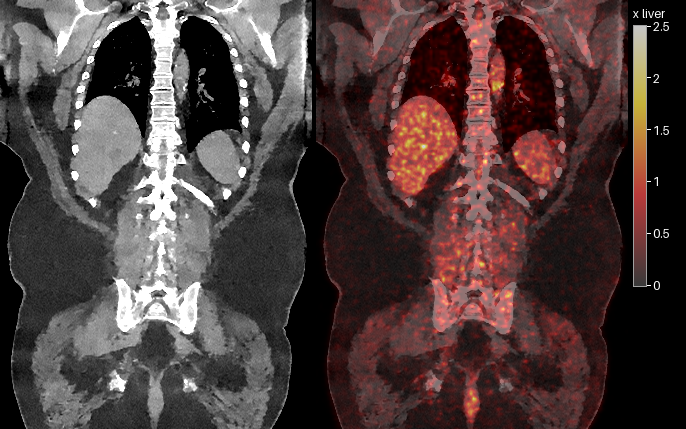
PET/CT with FDG, coronal view; left: CT; right: fused PET/CT.
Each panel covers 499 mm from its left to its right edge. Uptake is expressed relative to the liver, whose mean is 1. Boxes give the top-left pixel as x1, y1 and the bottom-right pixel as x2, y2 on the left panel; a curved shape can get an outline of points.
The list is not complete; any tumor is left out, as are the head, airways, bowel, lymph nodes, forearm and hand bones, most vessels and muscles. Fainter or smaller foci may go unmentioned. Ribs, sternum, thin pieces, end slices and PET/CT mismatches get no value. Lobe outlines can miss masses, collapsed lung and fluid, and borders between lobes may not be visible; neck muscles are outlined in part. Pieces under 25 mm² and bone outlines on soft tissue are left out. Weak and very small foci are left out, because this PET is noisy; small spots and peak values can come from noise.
The plane lies in the back part of the trunk.
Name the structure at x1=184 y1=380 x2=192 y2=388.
Left ischium.
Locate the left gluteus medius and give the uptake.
At x1=199 y1=290 x2=235 y2=353; mean uptake 0.2 times the liver's.
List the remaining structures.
Left upper lobe: x1=180 y1=15 x2=230 y2=62; mean uptake 0.2 times the liver's
Right scapula: outline 75,0 82,0 85,7 93,11 105,8 106,10 99,13 80,15 76,19 61,52 57,53 58,33 60,30 67,30 77,14; mean uptake 0.2 times the liver's
Left lower lobe: x1=186 y1=55 x2=240 y2=149; mean uptake 0.2 times the liver's
Left scapula: outline 236,0 242,0 237,9 244,14 247,11 247,14 251,15 252,22 256,25 256,28 261,33 267,31 270,36 270,44 275,58 274,65 271,62 271,58 266,54 257,31 247,17 245,18 241,14 235,15 233,13 236,12 235,10 226,10 222,13 221,10 215,9 229,8 236,3; mean uptake 0.5 times the liver's
Spleen: x1=196 y1=130 x2=238 y2=183; mean uptake 0.8 times the liver's
Aorta: x1=174 y1=50 x2=188 y2=97; mean uptake 0.9 times the liver's
Right ilium: x1=115 y1=279 x2=131 y2=330; mean uptake 0.6 times the liver's
Sacrum: x1=143 y1=295 x2=181 y2=327 and x1=129 y1=291 x2=150 y2=324; mean uptake 0.5 times the liver's
Left ribs: x1=180 y1=16 x2=185 y2=20 and x1=200 y1=16 x2=217 y2=23 and x1=176 y1=30 x2=178 y2=35 and x1=225 y1=34 x2=231 y2=40 and x1=230 y1=49 x2=236 y2=55 and x1=235 y1=65 x2=241 y2=72 and x1=240 y1=80 x2=246 y2=88 and x1=240 y1=98 x2=246 y2=107 and x1=242 y1=116 x2=248 y2=127 and x1=175 y1=120 x2=178 y2=125 and x1=174 y1=134 x2=180 y2=144 and x1=243 y1=141 x2=248 y2=152 and x1=177 y1=155 x2=184 y2=163 and x1=239 y1=168 x2=246 y2=177 and outline 181,181 201,191 201,193 211,201 213,207 197,198 189,189 184,187 and x1=223 y1=190 x2=229 y2=199
Right deep back muscles: x1=116 y1=221 x2=156 y2=287; mean uptake 0.7 times the liver's
Liver: x1=77 y1=94 x2=140 y2=193; mean uptake on this slice 1.0 times the whole liver's mean
Left gluteus maximus: x1=204 y1=309 x2=269 y2=428; mean uptake 0.3 times the liver's
Right ischium: x1=110 y1=373 x2=125 y2=390
Right upper lobe: x1=94 y1=15 x2=150 y2=58; mean uptake 0.2 times the liver's
Right gluteus maximus: x1=35 y1=303 x2=88 y2=428; mean uptake 0.2 times the liver's
Left deep back muscles: x1=166 y1=194 x2=207 y2=287; mean uptake 0.5 times the liver's
Right gluteus medius: x1=73 y1=284 x2=117 y2=347; mean uptake 0.2 times the liver's
Vertebrae (parts of 18 levels): x1=149 y1=0 x2=159 y2=4 and x1=165 y1=0 x2=171 y2=3 and x1=168 y1=0 x2=186 y2=13 and x1=138 y1=1 x2=157 y2=14 and x1=149 y1=14 x2=176 y2=32 and x1=154 y1=33 x2=174 y2=45 and x1=155 y1=48 x2=172 y2=59 and x1=154 y1=60 x2=171 y2=74 and x1=151 y1=75 x2=172 y2=88 and x1=151 y1=90 x2=174 y2=103 and x1=151 y1=105 x2=176 y2=119 and x1=149 y1=121 x2=176 y2=134 and x1=151 y1=136 x2=163 y2=149 and x1=166 y1=138 x2=173 y2=147 and x1=149 y1=154 x2=156 y2=164 and x1=168 y1=154 x2=174 y2=167 and x1=163 y1=169 x2=177 y2=195 and x1=147 y1=170 x2=159 y2=194 and outline 154,188 154,194 157,199 162,199 164,196 168,199 170,189 177,196 176,199 171,198 168,201 170,217 161,209 158,217 155,218 155,205 153,202 138,202 140,196 150,194 and x1=149 y1=210 x2=153 y2=218 and x1=170 y1=210 x2=174 y2=218 and x1=135 y1=214 x2=141 y2=218 and x1=185 y1=214 x2=187 y2=217 and x1=157 y1=220 x2=165 y2=233 and x1=149 y1=234 x2=151 y2=239 and x1=158 y1=241 x2=164 y2=254 and x1=156 y1=263 x2=164 y2=274 and outline 159,280 165,285 166,288 173,289 174,292 169,294 163,288 154,288 148,292 143,292 141,285 150,288 156,283 156,281; mean uptake 0.6 times the liver's
Right ribs: x1=131 y1=5 x2=135 y2=12 and x1=142 y1=19 x2=148 y2=24 and x1=107 y1=21 x2=118 y2=29 and x1=149 y1=31 x2=151 y2=37 and x1=93 y1=40 x2=99 y2=47 and x1=87 y1=56 x2=93 y2=63 and x1=82 y1=73 x2=88 y2=79 and x1=77 y1=85 x2=83 y2=92 and x1=76 y1=100 x2=81 y2=108 and x1=74 y1=120 x2=79 y2=129 and x1=147 y1=139 x2=149 y2=143 and x1=72 y1=145 x2=76 y2=154 and x1=143 y1=154 x2=146 y2=163 and x1=71 y1=171 x2=76 y2=179 and x1=137 y1=179 x2=144 y2=188 and x1=89 y1=199 x2=95 y2=207
Right lower lobe: x1=86 y1=46 x2=150 y2=134; mean uptake 0.3 times the liver's
Left ilium: x1=182 y1=281 x2=199 y2=333; mean uptake 0.7 times the liver's